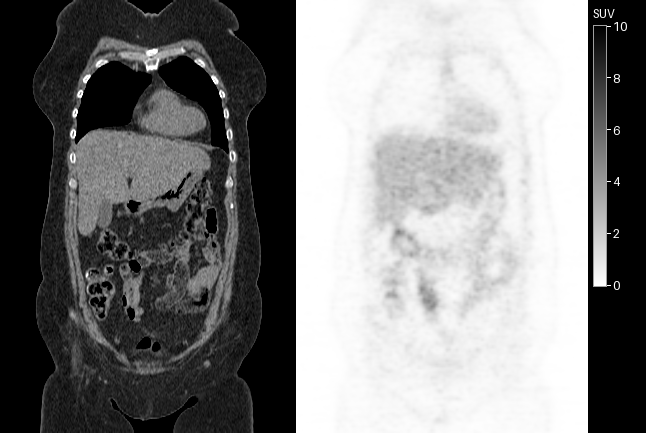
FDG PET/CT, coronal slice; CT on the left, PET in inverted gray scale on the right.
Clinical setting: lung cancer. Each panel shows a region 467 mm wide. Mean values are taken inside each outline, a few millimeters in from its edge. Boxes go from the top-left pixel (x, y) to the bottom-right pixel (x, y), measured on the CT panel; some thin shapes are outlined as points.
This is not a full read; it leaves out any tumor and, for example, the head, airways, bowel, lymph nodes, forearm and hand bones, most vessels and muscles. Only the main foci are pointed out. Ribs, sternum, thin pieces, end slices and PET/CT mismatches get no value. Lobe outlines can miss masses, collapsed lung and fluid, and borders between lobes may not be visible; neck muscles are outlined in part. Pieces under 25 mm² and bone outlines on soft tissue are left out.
The plane lies in the front part of the trunk.
Structures:
Gallbladder: (96, 201) to (112, 228); SUVmean 2.0
Liver: (76, 131) to (209, 235); SUVmean 2.5
Right middle lobe: (75, 90) to (139, 140); SUVmean 0.3
Left upper lobe: outline (180, 58) (187, 58) (192, 64) (200, 67) (212, 82) (220, 99) (226, 149) (217, 143) (211, 143) (212, 127) (204, 107) (194, 98) (183, 95) (170, 87) (160, 76) (162, 67) (168, 66); SUVmean 0.3
Right upper lobe: (85, 64) to (149, 93); SUVmean 0.3
Stomach: outline (195, 169) (196, 171) (201, 171) (201, 177) (193, 184) (186, 198) (175, 211) (169, 209) (166, 205) (155, 205) (143, 211) (140, 215) (127, 213) (125, 202) (129, 199) (143, 201) (150, 197) (157, 197) (169, 187) (175, 186) (188, 171) (194, 171); SUVmean 2.3
Myocardium: (177, 105) to (206, 132); SUVmean 1.7
Left ventricle: (186, 112) to (203, 128); SUVmean 1.7
Right ventricle: (143, 90) to (190, 136); SUVmean 1.5
Sternum: (144, 49) to (158, 70)
Right ribs: (96, 60) to (107, 66) and (84, 75) to (89, 83) and (78, 90) to (81, 96) and (72, 109) to (77, 117) and (70, 129) to (75, 138) and (70, 152) to (74, 162)
Left ribs: (194, 60) to (204, 66) and (211, 77) to (217, 83) and (219, 90) to (223, 98) and (223, 109) to (227, 117) and (226, 129) to (231, 140) and (230, 150) to (234, 160) and (227, 176) to (232, 185)
There is increased uptake outside the named organs at (127, 296) to (134, 303), (134, 302) to (138, 308) and (124, 287) to (127, 291) (highest among them: peak SUV 4.6 in this picture). Uptake is also increased at (99, 231) to (104, 233) (peak SUV 5.0 in this picture).